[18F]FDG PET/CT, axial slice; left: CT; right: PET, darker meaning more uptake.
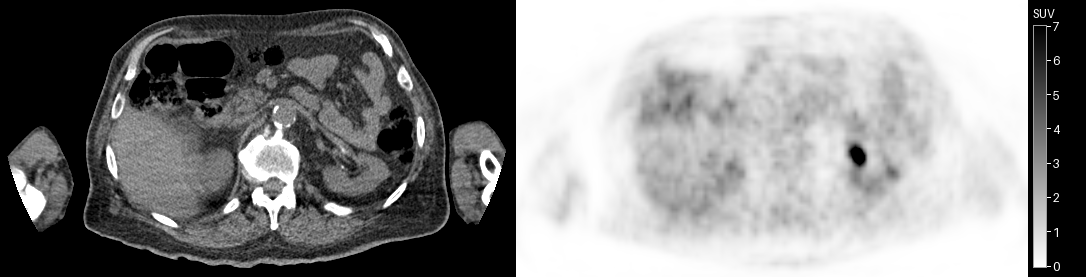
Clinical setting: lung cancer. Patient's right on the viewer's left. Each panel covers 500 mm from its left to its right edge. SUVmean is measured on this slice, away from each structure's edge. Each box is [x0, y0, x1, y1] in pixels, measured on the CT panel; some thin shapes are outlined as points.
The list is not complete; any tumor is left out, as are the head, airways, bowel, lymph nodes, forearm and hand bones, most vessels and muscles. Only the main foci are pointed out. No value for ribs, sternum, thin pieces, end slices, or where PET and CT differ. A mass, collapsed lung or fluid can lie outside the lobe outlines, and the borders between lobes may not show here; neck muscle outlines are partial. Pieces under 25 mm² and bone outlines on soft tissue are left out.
The slice passes through the abdomen.
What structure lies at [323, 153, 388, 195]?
Left kidney, mean SUV 2.7.
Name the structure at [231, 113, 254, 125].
IVC.
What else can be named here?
Aorta: [272, 100, 296, 125]; mean SUV 2.3
Right humerus: [21, 192, 45, 218]
Right kidney: [184, 148, 233, 190]; mean SUV 2.7
Vertebrae (parts of two levels): [246, 131, 297, 207] and [252, 187, 262, 202] and outline 283,194 287,197 290,207 283,204 277,210 277,226 276,229 272,229 269,211 265,206 257,204 257,200 260,196 274,200; mean SUV 1.6
Liver: [114, 108, 199, 216]; mean SUV 2.0
Right paraspinal muscles: [192, 210, 265, 242]; mean SUV 1.2
Left ribs: [398, 72, 411, 89] and [417, 117, 424, 145] and [385, 182, 405, 206] and [326, 203, 351, 213]
Right ribs: [112, 93, 123, 116] and [106, 145, 116, 176] and [223, 199, 238, 212] and [152, 213, 176, 226]
Pancreas: [226, 88, 260, 113]; mean SUV 1.4
Left paraspinal muscles: [280, 205, 347, 242]; mean SUV 1.1
On PET there is increased uptake at [332, 143, 350, 167], in or next to the left kidney (peak above the display maximum of SUV 7).
There is also increased uptake at [170, 96, 174, 106] and [149, 103, 153, 109] (brightest of these: SUV up to 4.6 here), outside the named organs.